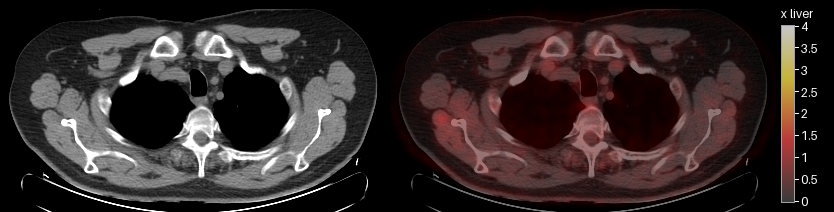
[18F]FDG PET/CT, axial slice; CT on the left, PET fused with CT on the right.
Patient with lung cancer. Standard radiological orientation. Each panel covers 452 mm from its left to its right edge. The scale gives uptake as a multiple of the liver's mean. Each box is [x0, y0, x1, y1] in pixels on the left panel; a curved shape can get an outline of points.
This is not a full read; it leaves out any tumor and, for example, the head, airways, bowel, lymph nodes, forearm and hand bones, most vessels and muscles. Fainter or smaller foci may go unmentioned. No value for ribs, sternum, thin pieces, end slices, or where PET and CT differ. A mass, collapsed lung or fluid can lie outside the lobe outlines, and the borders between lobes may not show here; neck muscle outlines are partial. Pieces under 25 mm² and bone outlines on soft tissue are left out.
Chest.
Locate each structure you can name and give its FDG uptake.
Upper lobe of the left lung [215, 70, 285, 148]: about 0.2 x liver. Upper lobe of the right lung, [112, 76, 192, 147], about 0.3 x liver. Left paraspinal muscles, [206, 152, 228, 172], about 0.5 x liver. Right paraspinal muscles [165, 148, 196, 172]: about 0.5 x liver. Left clavicle [203, 35, 232, 56]: about 0.4 x liver. Right clavicle [151, 37, 178, 56]: about 0.4 x liver. Left scapula: outline 321,109 330,111 322,117 317,137 303,154 307,166 297,170 296,160 285,156 264,170 267,163 279,152 296,151 298,154 305,148 317,132 318,111. Right scapula: outline 63,119 75,121 77,137 88,150 114,151 132,160 110,154 97,155 93,159 97,171 87,172 86,154 77,143 73,129 62,124. Sternum: [197, 32, 207, 45]. Vertebrae (parts of three levels) at [187, 107, 213, 124] and outline 209,124 212,125 212,137 198,130 191,138 199,147 216,145 205,156 203,175 199,176 197,156 182,141 193,126 and [219, 152, 230, 161]. Right ribs: [120, 70, 136, 85] and [99, 98, 110, 114] and [176, 125, 187, 137] and [107, 129, 126, 144]. Left ribs: [241, 61, 263, 74] and [280, 80, 290, 97] and [283, 115, 294, 133] and [215, 124, 219, 132] and [227, 149, 272, 159].